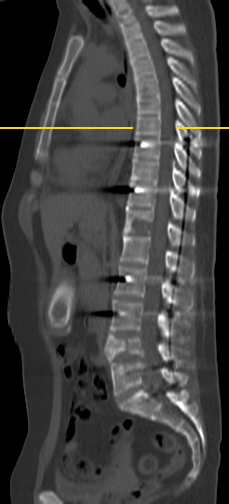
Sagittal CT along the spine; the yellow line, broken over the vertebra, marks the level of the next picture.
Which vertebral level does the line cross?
The slice is at T8.
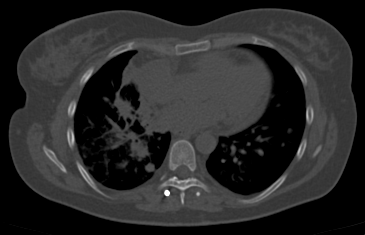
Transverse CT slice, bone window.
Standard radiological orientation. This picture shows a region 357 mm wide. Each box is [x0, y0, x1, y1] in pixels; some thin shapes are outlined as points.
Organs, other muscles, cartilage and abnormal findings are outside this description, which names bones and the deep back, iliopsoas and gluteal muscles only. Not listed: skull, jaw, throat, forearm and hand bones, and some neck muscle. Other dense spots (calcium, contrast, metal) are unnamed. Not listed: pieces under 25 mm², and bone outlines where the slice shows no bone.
On this slice:
- Part of T7: [181, 192, 184, 202]
- T8: [170, 140, 195, 171] and [158, 177, 209, 191]
- Left rib 4: [253, 37, 274, 46]
- Left rib 5: [295, 67, 306, 85]
- Left rib 6: [307, 106, 312, 125]
- Left rib 7: [296, 140, 306, 160]
- Left rib 8: [239, 175, 286, 202]
- Right rib 4: [107, 43, 134, 57]
- Right rib 5: [81, 69, 92, 85]
- Right rib 6: [68, 101, 75, 117]
- Right rib 7: [67, 129, 73, 148]
- Right rib 8: [78, 163, 110, 197]
- Sternum: [175, 40, 209, 53]
- Right scapula: [44, 148, 65, 171]
- Left paraspinal muscles: [187, 191, 220, 208]
- Right paraspinal muscles: [144, 191, 178, 208]